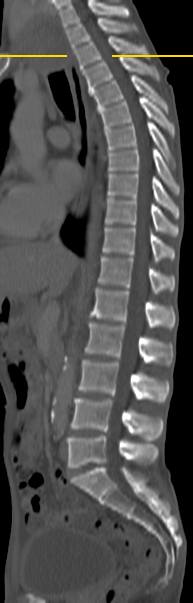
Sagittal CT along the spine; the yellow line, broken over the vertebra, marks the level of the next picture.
The slice is at T3.
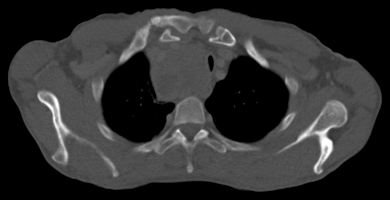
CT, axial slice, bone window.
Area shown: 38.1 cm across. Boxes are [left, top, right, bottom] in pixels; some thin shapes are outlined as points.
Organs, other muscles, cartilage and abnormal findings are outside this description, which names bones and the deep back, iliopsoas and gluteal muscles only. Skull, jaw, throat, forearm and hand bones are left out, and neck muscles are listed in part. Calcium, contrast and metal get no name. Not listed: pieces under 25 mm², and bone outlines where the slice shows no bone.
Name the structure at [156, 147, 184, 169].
Right deep back muscles.
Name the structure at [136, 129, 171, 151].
Right 4th rib.
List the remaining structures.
Sternum: [165, 15, 215, 32]
Left 3rd rib: [279, 113, 295, 130]
T3 vertebra: [174, 96, 204, 124] and [187, 162, 192, 172]
Right 2nd rib: [93, 81, 102, 101]
Left deep back muscles: [194, 147, 222, 169]
Left scapula: outline 331,100 346,109 347,118 341,126 328,131 333,150 321,172 315,173 313,166 319,156 317,141 307,138 294,143 299,133
Right scapula: outline 40,90 51,91 57,97 63,121 82,142 98,142 103,154 114,165 116,175 112,174 94,145 79,144 74,137 66,140 67,163 53,159 58,139 51,113 37,97
Left 1st rib: [245, 41, 269, 67]
Right 3rd rib: [99, 124, 113, 140]
Part of T4: [156, 130, 189, 154] and [194, 130, 226, 152]
Left 4th rib: [213, 133, 255, 149]
Right 1st rib: outline 154,17 164,17 164,25 151,24 142,49 136,50 127,60 119,63 120,56 130,47 137,30
Right clavicle: [159, 29, 179, 41]
Left 2nd rib: [285, 78, 296, 93]
Left clavicle: [209, 26, 235, 46]